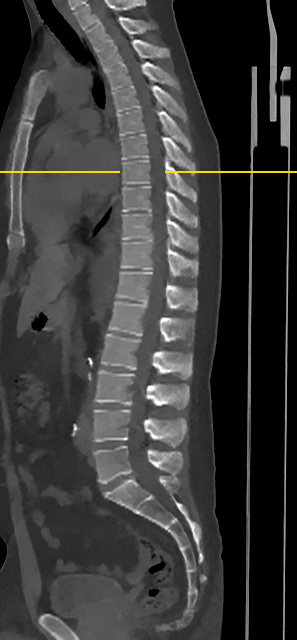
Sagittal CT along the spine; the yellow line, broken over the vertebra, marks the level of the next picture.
The line runs through the body of T8.
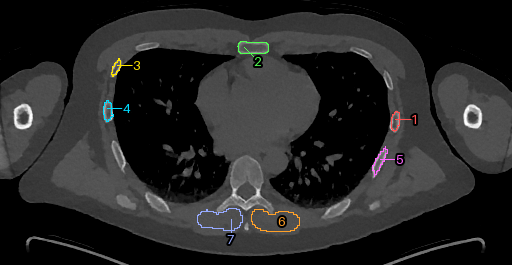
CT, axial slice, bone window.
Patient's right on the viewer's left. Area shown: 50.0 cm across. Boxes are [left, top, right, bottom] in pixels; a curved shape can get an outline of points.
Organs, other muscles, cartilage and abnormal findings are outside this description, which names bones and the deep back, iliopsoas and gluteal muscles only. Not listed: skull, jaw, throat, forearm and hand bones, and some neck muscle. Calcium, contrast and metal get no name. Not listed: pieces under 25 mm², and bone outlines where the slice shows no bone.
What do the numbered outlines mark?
1: left rib 6
2: sternum
3: right rib 5
4: right rib 6
5: left rib 7
6: left paraspinal muscles
7: right paraspinal muscles
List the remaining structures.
T8: [230, 156, 263, 190] and [224, 196, 271, 212]
Left rib 4: [351, 46, 370, 56]
Left rib 5: [383, 69, 391, 88]
Left rib 8: [323, 199, 351, 218]
Right rib 4: [137, 42, 159, 50]
Right rib 7: [111, 140, 123, 171]
Right rib 8: [144, 191, 168, 211]
Left humerus: [464, 104, 483, 129]
Right humerus: [14, 104, 33, 129]
Right scapula: [118, 196, 134, 207]